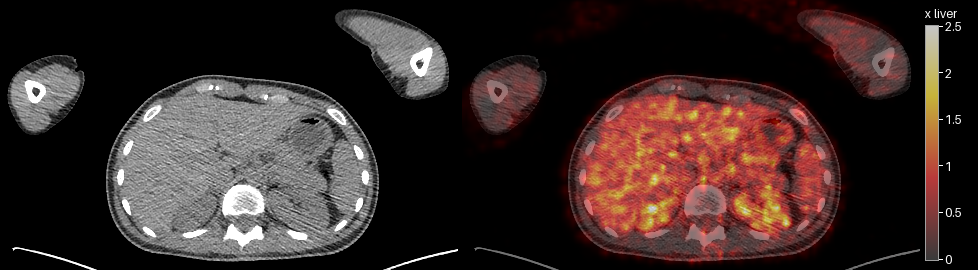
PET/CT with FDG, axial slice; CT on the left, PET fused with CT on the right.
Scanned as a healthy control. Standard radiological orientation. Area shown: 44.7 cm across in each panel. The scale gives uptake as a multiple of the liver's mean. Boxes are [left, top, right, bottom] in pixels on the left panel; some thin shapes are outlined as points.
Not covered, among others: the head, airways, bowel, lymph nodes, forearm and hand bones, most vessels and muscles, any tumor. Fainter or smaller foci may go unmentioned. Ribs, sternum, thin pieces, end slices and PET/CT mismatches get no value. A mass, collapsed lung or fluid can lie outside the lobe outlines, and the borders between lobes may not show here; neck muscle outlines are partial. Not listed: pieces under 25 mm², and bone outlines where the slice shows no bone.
The slice passes through the abdomen.
Outlined structures:
- Left adrenal: [271, 176, 281, 183]
- Left kidney: [271, 190, 328, 228]; about 1.4 x liver
- Right kidney: [174, 195, 216, 228]; about 1.5 x liver
- Liver: [125, 93, 310, 232]; here 1.0 times the whole liver's mean
- Pancreas: [272, 144, 318, 185]; about 1.0 x liver
- Spleen: [331, 141, 359, 212]; about 0.8 x liver
- Stomach with its contents: [288, 115, 331, 161]; about 0.8 x liver
- Aorta: [245, 169, 262, 185]; about 1.0 x liver
- IVC: [210, 169, 232, 189]; about 0.9 x liver
- Left paraspinal muscles: [250, 233, 295, 252]; about 0.2 x liver
- Right paraspinal muscles: [192, 231, 237, 252]; about 0.1 x liver
- Left humerus: [410, 47, 431, 76]; about 0.2 x liver
- Right humerus: [25, 80, 45, 102]; about 0.3 x liver
- Vertebrae (parts of two levels): [222, 185, 263, 215] and [225, 225, 234, 238] and [255, 227, 261, 238] and [232, 230, 257, 246]
- Right ribs: [144, 107, 158, 121] and [124, 142, 132, 155] and [118, 170, 123, 184] and [122, 200, 130, 215] and [144, 228, 155, 236] and [184, 230, 206, 236]
- Left ribs: [329, 110, 344, 124] and [355, 145, 361, 158] and [362, 171, 368, 183] and [356, 199, 361, 212] and [335, 221, 344, 230] and [287, 231, 304, 238]
Increased uptake in or close to the left kidney lies at [281, 208, 286, 213]; up to 2.4 x liver. On PET there is increased uptake at [186, 206, 194, 212], in or next to the right kidney (peak above the display maximum of 2.5 x liver).